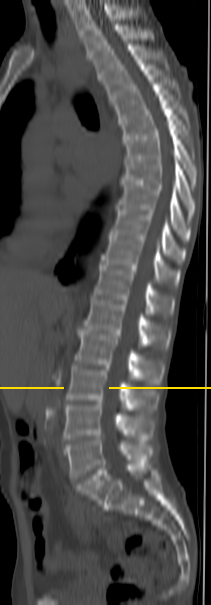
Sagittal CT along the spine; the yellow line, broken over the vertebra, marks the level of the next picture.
The slice is at L3.
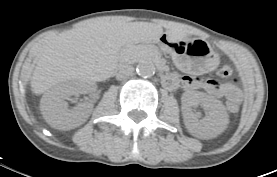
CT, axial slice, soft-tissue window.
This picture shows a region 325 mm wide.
Tissue areas on this L3 slice:
Subcutaneous fat: 45 cm², mean density -73 HU
Skeletal muscle: 118 cm², mean density 31 HU
Visceral fat: 37 cm²